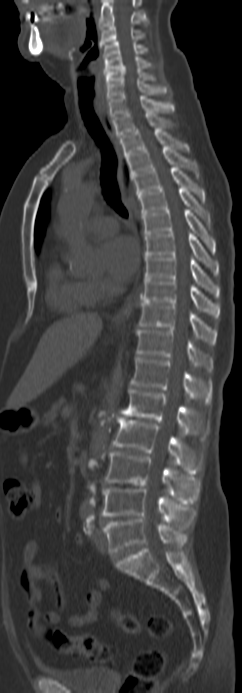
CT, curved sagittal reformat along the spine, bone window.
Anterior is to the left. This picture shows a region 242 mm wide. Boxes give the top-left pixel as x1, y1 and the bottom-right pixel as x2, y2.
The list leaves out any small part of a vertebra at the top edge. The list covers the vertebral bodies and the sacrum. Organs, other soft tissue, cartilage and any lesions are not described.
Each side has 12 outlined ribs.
Levels are numbered from the top of the neck down, with 7 cervical, then 12 thoracic (whether or not they carry ribs), then lumbar. Counted this way, this spine has six lumbar vertebrae, the last being L6. Other ways of numbering can give other names.
C2 at x1=100 y1=0 x2=113 y2=29 (cut by the top edge). C3 at x1=102 y1=28 x2=116 y2=41. The C4 vertebra is at x1=103 y1=43 x2=119 y2=56. C5: x1=105 y1=57 x2=121 y2=68. C6 at x1=106 y1=69 x2=124 y2=81. The C7 vertebra is at x1=106 y1=84 x2=124 y2=95. T1: x1=109 y1=99 x2=127 y2=114. T2: x1=114 y1=116 x2=133 y2=132. T3 at x1=121 y1=134 x2=141 y2=153. T4 at x1=128 y1=153 x2=149 y2=171. The T5 vertebra is at x1=134 y1=171 x2=158 y2=191. T6 at x1=140 y1=192 x2=166 y2=212. T7 at x1=144 y1=213 x2=171 y2=233. T8 at x1=145 y1=234 x2=175 y2=254. The T9 vertebra is at x1=145 y1=258 x2=175 y2=278. T10: x1=143 y1=282 x2=175 y2=302. The T11 vertebra is at x1=141 y1=303 x2=175 y2=326. T12 at x1=137 y1=330 x2=172 y2=354. L1: x1=134 y1=360 x2=169 y2=386. The L2 vertebra is at x1=128 y1=390 x2=164 y2=417. L3 at x1=116 y1=420 x2=156 y2=449. The L4 vertebra is at x1=107 y1=453 x2=149 y2=482. L5 at x1=103 y1=489 x2=144 y2=515. L6: x1=105 y1=519 x2=144 y2=551. Sacrum and coccyx: x1=116 y1=546 x2=210 y2=680.